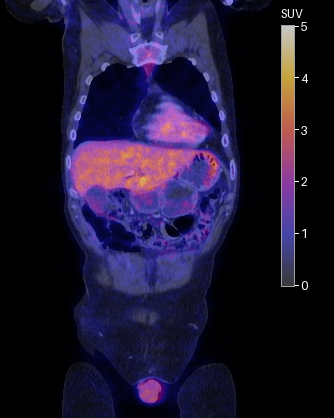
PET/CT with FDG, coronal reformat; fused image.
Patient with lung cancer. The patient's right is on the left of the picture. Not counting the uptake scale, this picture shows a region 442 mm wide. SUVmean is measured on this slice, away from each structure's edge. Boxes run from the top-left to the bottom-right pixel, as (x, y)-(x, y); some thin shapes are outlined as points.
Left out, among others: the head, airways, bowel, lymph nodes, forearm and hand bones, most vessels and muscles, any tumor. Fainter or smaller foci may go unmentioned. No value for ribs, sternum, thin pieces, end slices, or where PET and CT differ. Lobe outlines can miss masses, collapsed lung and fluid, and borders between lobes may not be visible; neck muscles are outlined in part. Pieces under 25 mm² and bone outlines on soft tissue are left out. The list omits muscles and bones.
The plane lies in the front part of the trunk.
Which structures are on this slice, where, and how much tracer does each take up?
Gallbladder (85, 186)-(106, 211): mean SUV 1.4. Liver, (71, 141)-(197, 196), mean SUV 2.6. Middle lobe of the right lung, (75, 98)-(136, 144), mean SUV 0.5. Upper lobe of the left lung (153, 58)-(219, 129): mean SUV 0.3. The upper lobe of the right lung is at (88, 64)-(146, 104), mean SUV 0.3. Stomach with its contents, (128, 152)-(219, 216), mean SUV 1.3. The heart muscle is at (193, 120)-(207, 136). The right ventricle is at (143, 97)-(202, 145), mean SUV 1.9. Portal or splenic vein: (124, 169)-(135, 176).